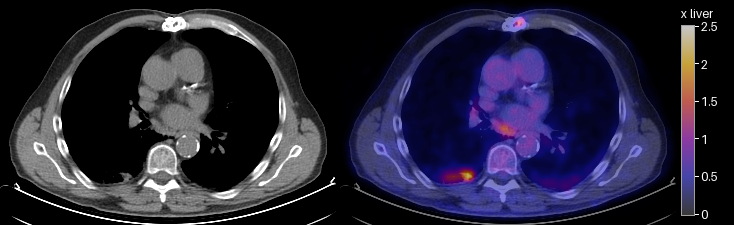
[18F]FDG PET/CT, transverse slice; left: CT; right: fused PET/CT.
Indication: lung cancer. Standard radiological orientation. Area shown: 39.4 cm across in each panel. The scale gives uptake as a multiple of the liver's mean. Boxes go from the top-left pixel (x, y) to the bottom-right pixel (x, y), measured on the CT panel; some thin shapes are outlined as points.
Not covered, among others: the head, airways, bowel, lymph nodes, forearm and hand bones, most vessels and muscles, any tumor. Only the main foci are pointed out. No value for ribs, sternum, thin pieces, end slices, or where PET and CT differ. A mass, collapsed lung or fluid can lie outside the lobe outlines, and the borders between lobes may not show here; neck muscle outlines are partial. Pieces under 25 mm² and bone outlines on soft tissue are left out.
Chest.
| Structure | Location | Uptake |
|---|---|---|
| lower lobe of the left lung | (182, 128) to (268, 190) | about 0.4 x liver |
| lower lobe of the right lung | (64, 123) to (160, 183) | about 0.3 x liver |
| middle lobe of the right lung | (63, 68) to (137, 126) | about 0.2 x liver |
| upper lobe of the left lung | (183, 29) to (278, 142) | about 0.2 x liver |
| upper lobe of the right lung | (73, 28) to (169, 80) | about 0.1 x liver |
| left atrium | (162, 105) to (190, 125) | about 0.7 x liver |
| aorta | (142, 57) to (174, 90) and (177, 133) to (199, 158) | about 0.8 x liver |
| pulmonary trunk | (171, 49) to (202, 81) | about 0.6 x liver |
| left paraspinal muscles | (168, 191) to (200, 206) | about 0.4 x liver |
| right paraspinal muscles | (124, 189) to (158, 205) | about 0.4 x liver |
| left scapula | (259, 146) to (301, 185) | - |
| right scapula | outline (36, 142) (44, 146) (46, 152) (55, 161) (64, 176) (73, 180) (74, 183) (64, 178) (55, 164) (46, 155) (36, 152) (34, 149) (34, 144) | - |
| sternum | (162, 18) to (186, 30) | - |
| vertebrae (parts of two levels) | (147, 145) to (176, 174) and (144, 181) to (178, 192) and (160, 193) to (164, 201) | about 0.7 x liver |
| right ribs | (60, 80) to (69, 99) and (54, 118) to (60, 131) and (58, 141) to (68, 157) and (75, 171) to (95, 188) | - |
| left ribs | (231, 26) to (255, 45) and (279, 98) to (284, 121) and (270, 134) to (280, 151) and (252, 161) to (267, 180) and (212, 190) to (236, 198) | - |
There is a focus of increased uptake in the chest, right of the midline, next to the lower lobe of the right lung (up to 2.2 x liver), at (121, 170) to (132, 179).